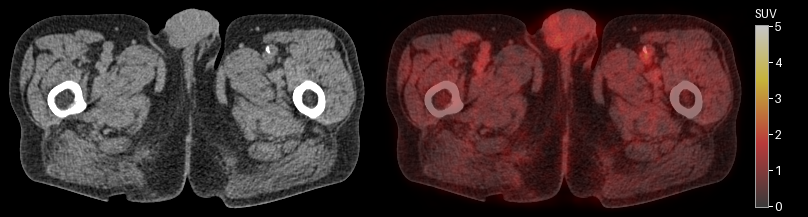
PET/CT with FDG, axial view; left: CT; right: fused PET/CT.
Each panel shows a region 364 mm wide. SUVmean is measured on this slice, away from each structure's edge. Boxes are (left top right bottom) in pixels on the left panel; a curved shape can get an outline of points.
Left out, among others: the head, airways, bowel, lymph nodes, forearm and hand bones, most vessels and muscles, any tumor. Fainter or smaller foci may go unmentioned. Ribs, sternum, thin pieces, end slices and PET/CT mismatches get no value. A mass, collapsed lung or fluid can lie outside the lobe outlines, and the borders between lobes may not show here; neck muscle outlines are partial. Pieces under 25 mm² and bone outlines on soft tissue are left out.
Level of the upper thighs, below the pelvic bones.
Left gluteus maximus, (237 138 330 191), mean SUV 0.6. The right gluteus maximus is at (49 132 134 185), mean SUV 0.6. Left femur (293 80 325 117): mean SUV 0.7. Right femur, (47 80 86 117), mean SUV 0.8.